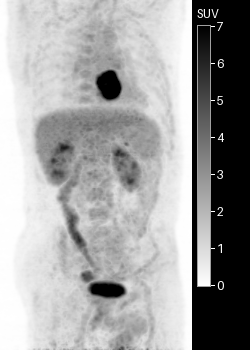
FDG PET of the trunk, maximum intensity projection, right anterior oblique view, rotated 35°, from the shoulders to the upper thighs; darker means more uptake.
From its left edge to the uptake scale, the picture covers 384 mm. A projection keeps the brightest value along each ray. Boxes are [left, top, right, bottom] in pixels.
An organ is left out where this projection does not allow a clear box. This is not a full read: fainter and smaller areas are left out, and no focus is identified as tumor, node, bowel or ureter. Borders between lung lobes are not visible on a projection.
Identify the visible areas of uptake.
Organs that stand out:
Liver: [32, 106, 143, 183]; projected value about SUV 3.1
Spleen: [103, 112, 163, 167]; projected value about SUV 2.7
Right kidney: [41, 134, 79, 186]; peak SUV 6.3 in this picture
Left kidney: [108, 142, 145, 192]; peak SUV 6.0 in this picture
Urinary bladder: [86, 280, 130, 300]; peak over SUV 7, where the scale ends
An area of increased uptake lies in the chest, left of the midline, covering [94, 69, 122, 101]; peak over SUV 7, where the scale ends.
Further increased uptake at [67, 212, 85, 248] and [80, 271, 94, 281] (brightest of these: peak SUV 6.0 in this picture) lies outside the named organs, though on this projection it may overlap them.